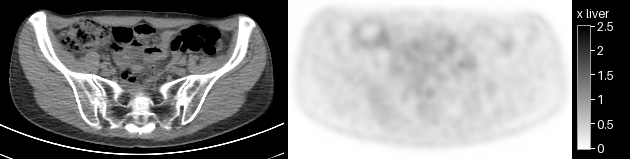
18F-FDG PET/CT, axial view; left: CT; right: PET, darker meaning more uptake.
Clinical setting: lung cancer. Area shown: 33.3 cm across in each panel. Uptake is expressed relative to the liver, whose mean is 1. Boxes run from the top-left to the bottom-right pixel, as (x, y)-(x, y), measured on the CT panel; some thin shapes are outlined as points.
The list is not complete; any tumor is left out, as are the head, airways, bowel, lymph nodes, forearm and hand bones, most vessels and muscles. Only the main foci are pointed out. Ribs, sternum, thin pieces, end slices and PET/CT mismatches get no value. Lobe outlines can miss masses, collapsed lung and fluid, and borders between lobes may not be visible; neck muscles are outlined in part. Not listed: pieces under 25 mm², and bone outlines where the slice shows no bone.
The slice passes through the pelvis.
| Structure | Location | Uptake |
|---|---|---|
| left iliac artery | (179, 59)-(185, 65) | - |
| right iliac artery | (101, 62)-(107, 68) | - |
| left iliac vein | (175, 68)-(185, 75) | - |
| right iliac vein | (102, 68)-(110, 75) | - |
| left deep back muscles | (152, 130)-(169, 138) | - |
| right deep back muscles | (109, 127)-(132, 136) | - |
| left gluteus maximus | outline (238, 98) (242, 99) (242, 103) (230, 115) (192, 132) (183, 133) (202, 114) | mean uptake 0.3 times the liver's |
| right gluteus maximus | outline (35, 93) (74, 114) (86, 128) (72, 125) (45, 110) (36, 101) | mean uptake 0.3 times the liver's |
| left gluteus medius | outline (256, 44) (262, 47) (265, 55) (263, 67) (256, 80) (248, 88) (204, 109) (203, 104) (209, 93) (222, 79) (246, 65) | mean uptake 0.3 times the liver's |
| right gluteus medius | outline (23, 44) (71, 92) (74, 108) (61, 105) (31, 84) (19, 57) (19, 48) | mean uptake 0.3 times the liver's |
| right gluteus minimus | outline (30, 32) (39, 49) (56, 71) (43, 64) (35, 56) (31, 45) | - |
| left iliopsoas | outline (235, 36) (235, 51) (224, 65) (202, 74) (189, 70) (186, 65) (189, 57) (222, 55) (229, 49) | mean uptake 0.3 times the liver's |
| right iliopsoas | (51, 39)-(100, 72) | mean uptake 0.4 times the liver's |
| left ilium | outline (240, 17) (246, 17) (254, 23) (243, 57) (211, 85) (193, 118) (183, 124) (181, 121) (184, 108) (180, 104) (180, 98) (188, 82) (187, 78) (217, 71) (232, 58) (239, 40) | mean uptake 0.4 times the liver's |
| right ilium | outline (38, 12) (44, 13) (45, 30) (58, 60) (73, 72) (94, 76) (92, 81) (100, 93) (101, 101) (101, 108) (96, 113) (98, 127) (83, 119) (70, 83) (42, 52) (35, 30) (28, 21) | mean uptake 0.5 times the liver's |
| sacrum | (94, 77)-(187, 133) | mean uptake 0.4 times the liver's |